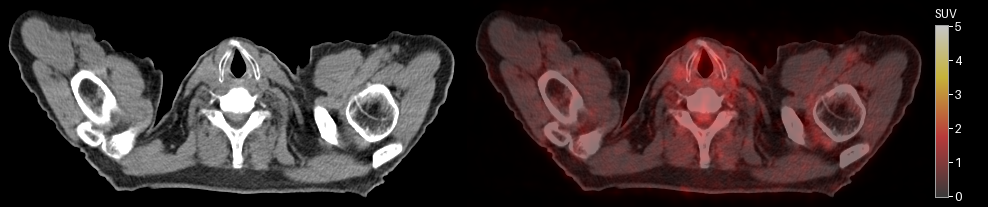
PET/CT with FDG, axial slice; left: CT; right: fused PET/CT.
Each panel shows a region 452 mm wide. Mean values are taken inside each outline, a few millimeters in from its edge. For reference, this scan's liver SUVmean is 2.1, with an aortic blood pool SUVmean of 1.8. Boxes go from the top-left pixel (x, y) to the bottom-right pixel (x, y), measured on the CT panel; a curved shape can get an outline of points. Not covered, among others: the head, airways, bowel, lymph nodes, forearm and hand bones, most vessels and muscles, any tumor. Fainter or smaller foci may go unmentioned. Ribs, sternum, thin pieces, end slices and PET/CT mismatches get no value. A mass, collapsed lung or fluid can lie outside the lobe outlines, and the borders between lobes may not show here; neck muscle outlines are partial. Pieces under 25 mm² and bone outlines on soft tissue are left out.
Level of the lower cervical spine.
Outlined structures:
- Left deep back muscles (part): (244, 135) to (269, 165); SUVmean about 0.9
- Right deep back muscles (part): (200, 129) to (226, 162); SUVmean about 0.8
- Left clavicle: (314, 106) to (342, 145); SUVmean about 0.5
- Right clavicle: (102, 127) to (138, 156); SUVmean about 0.7
- Left humerus: (345, 84) to (398, 141); SUVmean about 0.5
- Right humerus: (71, 70) to (118, 130); SUVmean about 0.6
- Left scapula: (373, 143) to (400, 167); SUVmean about 0.4
- Right scapula: (76, 122) to (104, 145); SUVmean about 0.6
- Cervical vertebrae (parts of two levels): (210, 90) to (257, 112) and outline (202, 110) (217, 111) (234, 130) (240, 130) (253, 113) (267, 111) (270, 114) (241, 140) (240, 167) (233, 165) (231, 140) (221, 127) (201, 113); SUVmean about 1.0